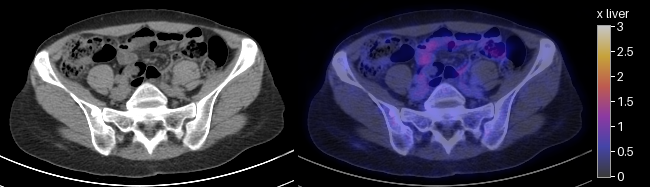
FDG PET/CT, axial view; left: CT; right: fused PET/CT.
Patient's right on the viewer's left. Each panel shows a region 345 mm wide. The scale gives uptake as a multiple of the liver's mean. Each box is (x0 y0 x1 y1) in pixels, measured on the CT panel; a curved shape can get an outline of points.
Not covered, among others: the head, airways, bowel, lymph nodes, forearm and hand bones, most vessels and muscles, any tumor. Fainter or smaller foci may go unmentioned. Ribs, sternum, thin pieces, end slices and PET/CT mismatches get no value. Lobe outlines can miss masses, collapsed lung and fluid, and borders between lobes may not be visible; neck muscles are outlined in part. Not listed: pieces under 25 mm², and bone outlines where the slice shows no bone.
Pelvis.
Left iliac artery: (171 80 176 85). Right iliac artery at (116 75 126 84). Left iliac vein: (160 82 183 96). Right iliac vein: (112 84 126 100). Left paraspinal muscles (155 142 183 158): about 0.3 x liver. The right paraspinal muscles are at (116 142 145 159), about 0.3 x liver. The left gluteus maximus is at (210 116 243 140), about 0.2 x liver. Right gluteus maximus at (59 129 89 145). Left gluteus medius, (212 64 260 123), about 0.2 x liver. Right gluteus medius (35 82 88 133): about 0.2 x liver. Left psoas muscle (173 62 199 87): about 0.3 x liver. Left iliacus muscle at outline 235,60 230,73 206,94 199,97 198,93 205,82. Right psoas muscle (88 66 114 92): about 0.3 x liver. The right iliacus muscle is at outline 60,77 85,89 97,100 97,103 78,96 61,81. Left iliac bone, outline 244,39 249,39 256,45 253,61 217,94 212,104 207,134 200,146 192,149 184,143 186,126 195,119 198,103 232,72 240,58, about 0.5 x liver. Right iliac bone, outline 43,51 47,53 49,65 61,83 77,97 98,108 102,121 113,131 114,144 106,155 95,148 88,120 79,104 65,90 43,80 39,75 34,61, about 0.5 x liver. Sacrum (103 104 195 153): about 0.5 x liver. The vertebra is at (130 84 166 103), about 0.6 x liver.